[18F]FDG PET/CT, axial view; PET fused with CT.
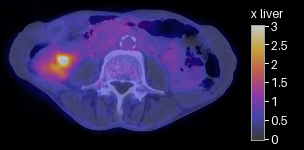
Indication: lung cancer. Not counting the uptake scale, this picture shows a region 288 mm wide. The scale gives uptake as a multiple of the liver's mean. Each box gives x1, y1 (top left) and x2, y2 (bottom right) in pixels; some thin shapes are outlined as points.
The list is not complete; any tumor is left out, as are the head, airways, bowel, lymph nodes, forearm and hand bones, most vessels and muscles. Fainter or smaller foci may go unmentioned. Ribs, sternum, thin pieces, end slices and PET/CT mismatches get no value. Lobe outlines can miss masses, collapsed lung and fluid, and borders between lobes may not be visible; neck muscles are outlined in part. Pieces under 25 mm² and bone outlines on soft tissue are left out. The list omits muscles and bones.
Abdomen.
Gallbladder x1=63 y1=12 x2=88 y2=30: mean uptake 0.7 times the liver's. Right kidney, x1=35 y1=49 x2=68 y2=79, mean uptake 1.6 times the liver's. The aorta is at x1=119 y1=35 x2=135 y2=48.
Increased uptake in or close to the right kidney lies at x1=51 y1=54 x2=71 y2=71; peak above 3 times the liver's mean, the top of the scale.